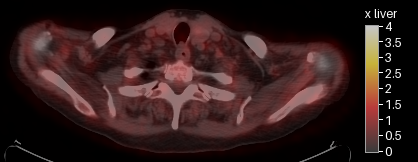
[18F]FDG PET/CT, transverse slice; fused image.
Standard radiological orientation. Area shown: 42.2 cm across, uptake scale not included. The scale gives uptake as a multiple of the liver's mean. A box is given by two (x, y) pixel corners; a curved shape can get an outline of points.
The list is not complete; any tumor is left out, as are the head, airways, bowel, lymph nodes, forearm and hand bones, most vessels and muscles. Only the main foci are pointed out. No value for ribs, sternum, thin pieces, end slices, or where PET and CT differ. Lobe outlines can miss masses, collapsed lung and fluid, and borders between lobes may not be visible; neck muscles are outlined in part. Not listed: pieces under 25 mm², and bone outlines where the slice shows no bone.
The slice passes through the thoracic inlet.
The left thyroid lobe is at (190, 23)-(208, 43). The right thyroid lobe is at (163, 20)-(178, 35). Left deep back muscles (182, 101)-(207, 124): mean uptake 0.5 times the liver's. Right deep back muscles (145, 99)-(170, 123): mean uptake 0.4 times the liver's. The left clavicle is at (246, 36)-(266, 57). Right clavicle: (93, 28)-(112, 46). Left scapula, outline (311, 53) (321, 55) (326, 61) (328, 73) (322, 93) (310, 101) (296, 105) (280, 118) (272, 119) (271, 116) (303, 87) (304, 66) and (238, 111)-(242, 121), mean uptake 0.5 times the liver's. The right scapula is at outline (42, 32) (48, 32) (54, 43) (57, 72) (90, 106) (92, 113) (78, 108) (66, 91) (40, 74) (40, 63) (33, 55) (33, 47) and (107, 94)-(113, 114), mean uptake 0.5 times the liver's. The vertebrae (parts of two levels) are at (165, 63)-(191, 81) and outline (160, 83) (166, 84) (175, 96) (179, 96) (189, 85) (194, 85) (196, 88) (204, 95) (207, 100) (205, 101) (201, 101) (198, 99) (190, 98) (183, 101) (180, 104) (179, 107) (176, 128) (173, 128) (172, 126) (172, 122) (174, 118) (174, 107) (172, 103) (173, 102) (180, 102) (181, 99) (174, 95) (170, 95) (169, 96) (169, 99) (164, 97) (149, 98) (147, 96) (147, 95) (153, 89) (156, 89) and (170, 95)-(180, 102), mean uptake 0.8 times the liver's. The right ribs are at (123, 67)-(142, 77) and (118, 80)-(159, 96). The left ribs are at (213, 73)-(232, 83) and (197, 82)-(235, 100).